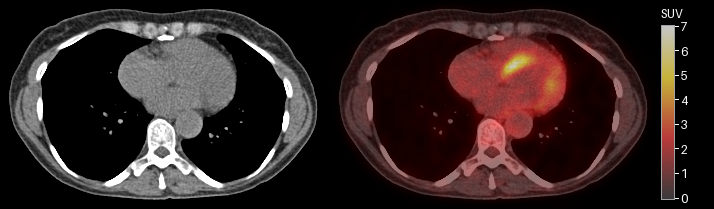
PET/CT with FDG, transverse slice; left: CT; right: fused PET/CT.
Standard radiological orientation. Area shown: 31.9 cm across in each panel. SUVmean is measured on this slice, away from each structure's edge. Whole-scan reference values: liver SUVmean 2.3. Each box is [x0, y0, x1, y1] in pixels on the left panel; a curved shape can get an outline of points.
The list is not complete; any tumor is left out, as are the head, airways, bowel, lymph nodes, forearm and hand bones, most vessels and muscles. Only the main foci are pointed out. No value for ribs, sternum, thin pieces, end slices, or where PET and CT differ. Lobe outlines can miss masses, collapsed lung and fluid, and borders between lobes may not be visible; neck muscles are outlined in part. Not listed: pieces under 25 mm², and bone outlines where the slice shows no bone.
Thoracic level.
| Structure | Location | Uptake |
|---|---|---|
| left lower lobe | [183, 83, 285, 180] | SUVmean 0.5, well below the liver |
| right lower lobe | [43, 84, 151, 180] | SUVmean 0.5, well below the liver |
| right middle lobe | [43, 29, 148, 95] | SUVmean 0.4, well below the liver |
| left upper lobe | [218, 35, 280, 91] | SUVmean 0.5, well below the liver |
| myocardium | outline 215,52 231,61 237,73 237,86 226,105 209,109 204,103 219,100 229,86 226,69 217,62 176,69 193,56 | SUVmean 3.7, above the liver |
| left atrium | [147, 86, 202, 109] | SUVmean 1.8, below the liver |
| right atrium | [116, 50, 168, 97] | SUVmean 1.7, below the liver |
| left ventricle | [175, 63, 228, 102] | SUVmean 2.2, similar to the liver |
| right ventricle | [153, 38, 214, 74] | SUVmean 2.0, similar to the liver |
| aorta | [175, 110, 202, 139] | SUVmean 1.8, below the liver |
| left deep back muscles | [166, 167, 200, 189] | SUVmean 0.7 |
| right deep back muscles | [127, 167, 157, 189] | SUVmean 0.8 |
| sternum | [159, 33, 172, 39] | - |
| vertebrae (parts of two levels) | [133, 120, 189, 176] and [160, 173, 163, 188] | SUVmean 1.8 |
| right ribs | [58, 33, 85, 48] and [36, 63, 46, 80] and [38, 100, 42, 120] and [50, 146, 78, 177] and [107, 162, 135, 185] | - |
| left ribs | [247, 43, 274, 63] and [284, 80, 291, 97] and [283, 112, 288, 131] and [246, 149, 274, 179] and [189, 163, 220, 186] | - |